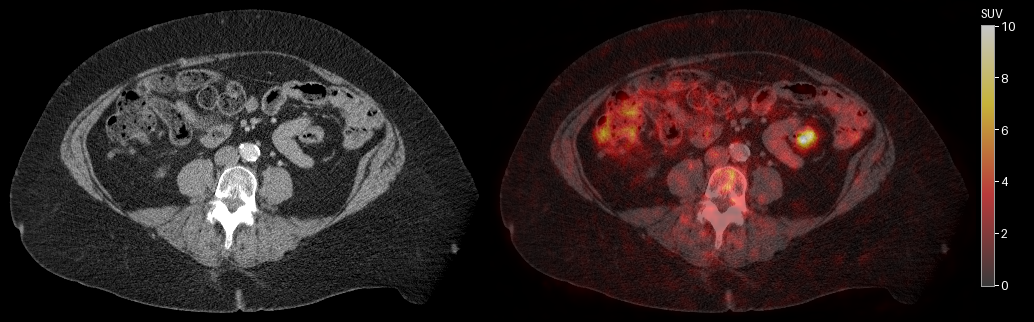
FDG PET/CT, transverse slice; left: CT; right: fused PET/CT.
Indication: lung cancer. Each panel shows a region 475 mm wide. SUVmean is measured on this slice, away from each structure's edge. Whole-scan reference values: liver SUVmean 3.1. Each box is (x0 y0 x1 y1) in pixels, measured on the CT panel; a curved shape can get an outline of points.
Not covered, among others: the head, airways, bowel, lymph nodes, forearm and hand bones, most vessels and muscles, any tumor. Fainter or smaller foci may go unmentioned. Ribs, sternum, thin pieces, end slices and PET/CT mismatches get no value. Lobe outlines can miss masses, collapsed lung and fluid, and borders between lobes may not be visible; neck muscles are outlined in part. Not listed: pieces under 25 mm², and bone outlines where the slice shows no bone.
Abdomen.
| Structure | Location | Uptake |
|---|---|---|
| right kidney | (157 169 164 176) | - |
| aorta | (240 144 259 159) | SUVmean 2.0, below the liver |
| inferior vena cava | (214 146 237 165) | SUVmean 2.7, similar to the liver |
| left deep back muscles | (235 218 294 265) | SUVmean 1.2 |
| right deep back muscles | (162 214 222 262) | SUVmean 1.3 |
| left psoas | (263 167 290 203) | SUVmean 1.2 |
| right psoas | (178 160 213 197) | SUVmean 1.4 |
| vertebra | (209 166 256 247) | SUVmean 3.4 |
There is increased uptake outside the named organs at (307 129 326 148), (108 118 119 141), (132 107 146 116) and (133 126 145 138) (highest among them: peak above SUV 10, the top of the scale).